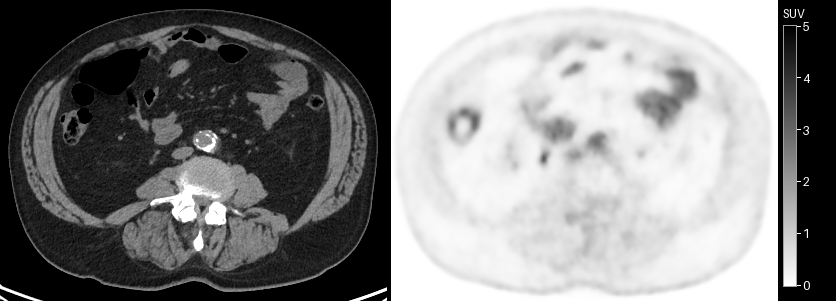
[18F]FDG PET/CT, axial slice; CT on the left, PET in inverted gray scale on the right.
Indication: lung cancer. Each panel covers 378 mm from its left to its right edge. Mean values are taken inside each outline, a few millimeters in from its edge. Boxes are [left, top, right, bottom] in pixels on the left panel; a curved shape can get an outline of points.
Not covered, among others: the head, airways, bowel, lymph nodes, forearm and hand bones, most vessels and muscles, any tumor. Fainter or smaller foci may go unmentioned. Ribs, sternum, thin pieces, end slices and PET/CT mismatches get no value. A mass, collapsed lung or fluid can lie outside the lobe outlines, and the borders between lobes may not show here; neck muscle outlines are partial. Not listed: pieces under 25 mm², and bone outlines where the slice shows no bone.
Abdominal level.
On this slice:
- Aorta: [196, 131, 216, 150]; SUVmean 2.5
- Inferior vena cava: [173, 147, 192, 158]
- Left deep back muscles: [206, 219, 272, 268]; SUVmean 0.7
- Right deep back muscles: [125, 210, 189, 266]; SUVmean 0.6
- Left psoas: [234, 168, 262, 206]; SUVmean 0.6
- Right psoas: [140, 168, 173, 198]; SUVmean 0.5
- Vertebrae (parts of two levels): outline 190,188 199,189 200,192 190,195 193,204 184,206 178,212 177,218 172,213 172,203 163,201 151,204 156,199 175,196 and [210, 202, 225, 223] and [179, 207, 195, 221] and [205, 210, 218, 223] and [194, 233, 202, 250]; SUVmean 0.9